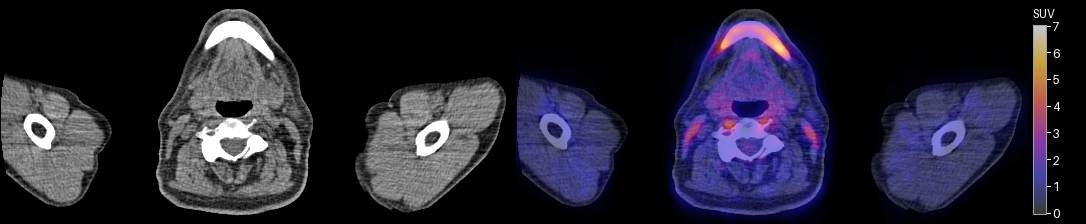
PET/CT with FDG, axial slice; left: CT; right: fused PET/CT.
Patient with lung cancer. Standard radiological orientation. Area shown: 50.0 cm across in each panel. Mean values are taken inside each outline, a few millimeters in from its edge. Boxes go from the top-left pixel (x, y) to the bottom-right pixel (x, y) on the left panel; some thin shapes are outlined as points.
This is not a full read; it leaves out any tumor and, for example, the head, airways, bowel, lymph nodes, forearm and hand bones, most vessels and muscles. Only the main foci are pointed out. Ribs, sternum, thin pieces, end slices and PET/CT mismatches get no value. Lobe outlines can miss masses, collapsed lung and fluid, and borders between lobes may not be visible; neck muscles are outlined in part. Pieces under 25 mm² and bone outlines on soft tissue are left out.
Level of the upper cervical spine.
Left humerus (415, 121) to (448, 156): SUVmean 1.0. Right humerus, (24, 114) to (54, 149), SUVmean 0.8. Cervical vertebrae (parts of two levels), (196, 120) to (267, 160) and (244, 146) to (260, 157), SUVmean 1.6.
Increased uptake at the level of the upper neck, over 4 cm in front of the spine, near the midline covers (197, 25) to (273, 57) (peak SUV 6.2 in this picture). Focal uptake at the level of the upper neck, right of the midline, next to the spine, at (207, 118) to (219, 128): peak SUV 4.6 in this picture. A focus of increased uptake lies at the level of the upper neck, far left of the midline, at (288, 126) to (300, 141); peak SUV 4.1 in this picture. A focus of increased uptake lies at the level of the upper neck, left of the midline, next to the spine, at (242, 115) to (255, 125); peak SUV 3.9 in this picture. A focus of increased uptake lies at the level of the upper neck, far right of the midline, at (169, 122) to (183, 140); peak SUV 3.8 in this picture. At the edge of a vertebra, degenerative change or muscle can take up FDG; infection, inflammation or a tumor can look the same.